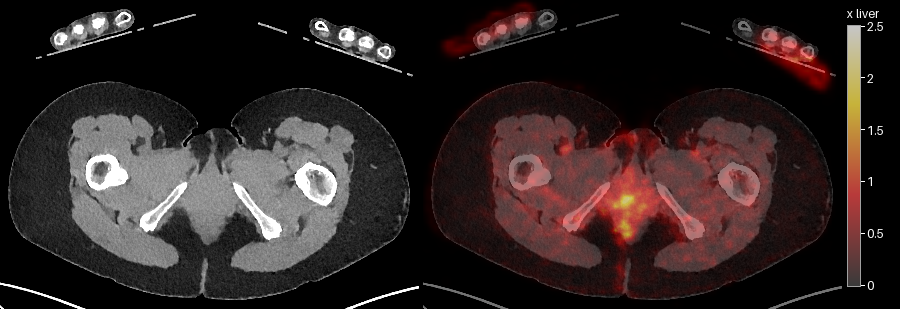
[18F]FDG PET/CT, axial slice; left: CT; right: fused PET/CT.
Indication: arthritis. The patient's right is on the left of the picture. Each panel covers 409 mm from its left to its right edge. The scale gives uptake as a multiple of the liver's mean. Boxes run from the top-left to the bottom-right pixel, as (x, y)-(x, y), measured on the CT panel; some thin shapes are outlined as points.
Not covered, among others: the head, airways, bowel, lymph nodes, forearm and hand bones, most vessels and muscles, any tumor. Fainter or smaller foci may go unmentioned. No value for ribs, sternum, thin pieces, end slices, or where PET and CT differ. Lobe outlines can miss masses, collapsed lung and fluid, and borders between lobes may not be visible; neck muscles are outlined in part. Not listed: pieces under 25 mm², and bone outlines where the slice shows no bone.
Pelvis.
Structures:
- Left gluteus maximus: (236, 209)-(338, 270); mean uptake 0.3 times the liver's
- Right gluteus maximus: outline (79, 192) (95, 201) (125, 231) (166, 243) (175, 251) (175, 260) (166, 265) (140, 262) (120, 256) (97, 242) (83, 230) (74, 214) (73, 197); mean uptake 0.3 times the liver's
- Left iliopsoas: (288, 154)-(304, 166)
- Left inferior pubic (ischiopubic) ramus and ischium: outline (231, 183) (241, 186) (259, 210) (282, 227) (278, 237) (267, 239) (263, 236) (262, 227) (234, 193); mean uptake 0.5 times the liver's
- Right inferior pubic (ischiopubic) ramus and ischium: outline (187, 181) (189, 185) (186, 190) (161, 215) (155, 228) (143, 231) (139, 225) (140, 217) (153, 211) (179, 184); mean uptake 0.7 times the liver's
- Left femur: (294, 162)-(337, 204); mean uptake 0.4 times the liver's
- Right femur: (85, 153)-(127, 188); mean uptake 0.3 times the liver's